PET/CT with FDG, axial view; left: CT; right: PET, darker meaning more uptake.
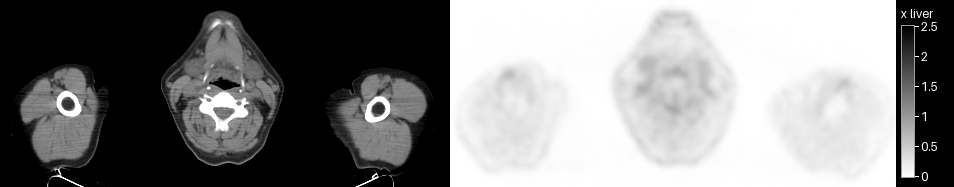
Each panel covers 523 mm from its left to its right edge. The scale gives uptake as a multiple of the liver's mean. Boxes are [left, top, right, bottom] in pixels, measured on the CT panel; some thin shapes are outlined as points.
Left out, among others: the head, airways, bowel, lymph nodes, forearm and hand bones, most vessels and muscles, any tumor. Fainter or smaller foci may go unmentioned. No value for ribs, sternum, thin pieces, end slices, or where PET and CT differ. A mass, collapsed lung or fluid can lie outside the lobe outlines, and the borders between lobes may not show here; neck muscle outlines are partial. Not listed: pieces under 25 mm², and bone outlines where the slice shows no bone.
Level of the middle cervical spine.
Anatomy and uptake:
Left humerus: [365, 96, 389, 122]; about 0.2 x liver
Right humerus: [57, 91, 80, 116]; about 0.2 x liver
Cervical vertebra: [200, 94, 247, 130]